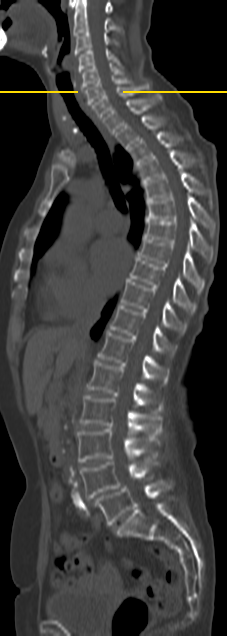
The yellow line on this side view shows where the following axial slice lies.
The line crosses the C6 vertebral body.
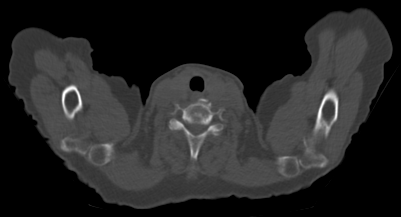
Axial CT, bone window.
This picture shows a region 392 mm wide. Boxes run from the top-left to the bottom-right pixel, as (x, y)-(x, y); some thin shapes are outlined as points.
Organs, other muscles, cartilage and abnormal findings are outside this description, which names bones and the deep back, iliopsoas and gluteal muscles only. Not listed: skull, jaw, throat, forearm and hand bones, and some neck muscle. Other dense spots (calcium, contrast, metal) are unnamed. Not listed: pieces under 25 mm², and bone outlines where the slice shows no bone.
Structures:
- C6 vertebra: (170, 99)-(224, 123)
- Part of C7: outline (173, 118) (181, 122) (194, 136) (206, 132) (208, 127) (214, 124) (223, 124) (223, 129) (218, 134) (208, 132) (204, 136) (194, 160) (184, 130) (170, 128) (170, 119)
- Left clavicle: (276, 157)-(300, 174)
- Right clavicle: (88, 142)-(114, 163)
- Left humerus: (304, 89)-(337, 152)
- Right humerus: (62, 84)-(82, 121)
- Left scapula: (304, 152)-(327, 167)
- Right scapula: (60, 134)-(85, 154)
- Left deep back muscles (part): (200, 147)-(223, 171)
- Right deep back muscles (part): (160, 139)-(184, 166)